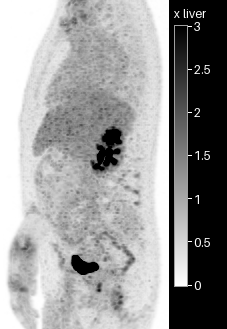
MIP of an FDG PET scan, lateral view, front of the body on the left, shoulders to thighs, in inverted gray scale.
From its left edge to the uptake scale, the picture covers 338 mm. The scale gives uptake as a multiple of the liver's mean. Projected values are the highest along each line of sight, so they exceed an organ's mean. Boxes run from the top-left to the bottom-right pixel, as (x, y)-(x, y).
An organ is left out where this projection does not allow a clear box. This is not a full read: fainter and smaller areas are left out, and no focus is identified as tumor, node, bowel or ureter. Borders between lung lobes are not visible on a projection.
[{"structure": "liver", "location": "(28, 83)-(134, 175)", "uptake": "projected value about 1.3 x the liver's mean"}, {"structure": "urinary bladder", "location": "(61, 251)-(106, 278)", "uptake": "peak above 3 times the liver's mean, the top of the scale"}, {"structure": "kidney region", "location": "(85, 119)-(126, 178)", "uptake": "peak above 3 times the liver's mean, the top of the scale"}]
There is a focus of increased uptake at the level of the lower neck or upper chest (peak uptake 2.0 times the liver's mean), at (59, 16)-(77, 26). There is a focus of increased uptake at the level of the lower neck or upper chest (peak uptake 1.9 times the liver's mean), at (78, 12)-(87, 22).